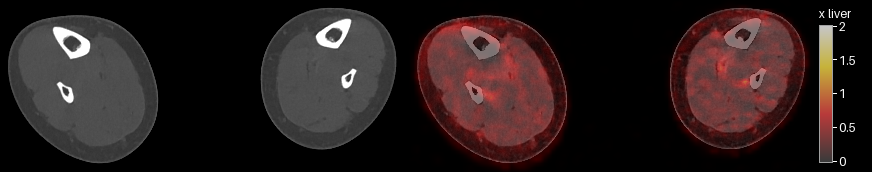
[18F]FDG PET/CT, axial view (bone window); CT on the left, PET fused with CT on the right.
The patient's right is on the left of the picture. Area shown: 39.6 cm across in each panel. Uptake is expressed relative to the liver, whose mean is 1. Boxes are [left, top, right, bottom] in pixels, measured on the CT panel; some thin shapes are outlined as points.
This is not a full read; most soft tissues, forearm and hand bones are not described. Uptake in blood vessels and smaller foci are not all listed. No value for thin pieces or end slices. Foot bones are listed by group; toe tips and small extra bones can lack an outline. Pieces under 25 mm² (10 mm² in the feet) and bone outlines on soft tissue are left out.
The slice passes through the lower legs.
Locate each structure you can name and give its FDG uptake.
[{"structure": "left fibula", "location": "[341, 68, 356, 88]"}, {"structure": "right fibula", "location": "[56, 82, 74, 104]"}, {"structure": "left tibia", "location": "[316, 17, 352, 49]", "uptake": "mean uptake 0.1 times the liver's"}, {"structure": "right tibia", "location": "[53, 27, 91, 59]", "uptake": "mean uptake 0.1 times the liver's"}]